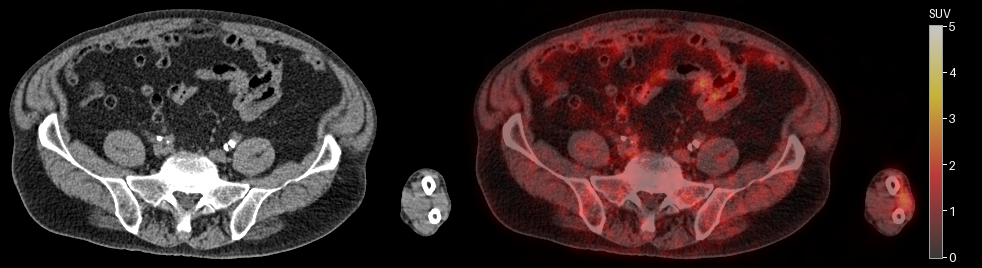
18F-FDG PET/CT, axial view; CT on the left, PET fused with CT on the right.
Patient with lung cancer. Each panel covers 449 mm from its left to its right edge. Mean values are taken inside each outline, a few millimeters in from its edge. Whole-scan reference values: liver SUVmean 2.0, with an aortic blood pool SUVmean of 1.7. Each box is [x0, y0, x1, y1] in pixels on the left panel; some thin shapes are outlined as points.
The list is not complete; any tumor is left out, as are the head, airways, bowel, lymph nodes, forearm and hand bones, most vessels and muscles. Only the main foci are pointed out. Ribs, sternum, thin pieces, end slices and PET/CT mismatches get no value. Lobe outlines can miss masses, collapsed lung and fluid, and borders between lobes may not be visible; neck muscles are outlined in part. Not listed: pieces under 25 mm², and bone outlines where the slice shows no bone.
Pelvic level.
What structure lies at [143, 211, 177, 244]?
Right paraspinal muscles, mean SUV 0.7.
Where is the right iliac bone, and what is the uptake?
Outline 51,112 56,114 60,137 78,161 104,177 125,181 140,206 137,233 126,230 121,224 115,214 114,198 99,179 41,144 38,128; mean SUV 1.0.
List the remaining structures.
Left paraspinal muscles: [192, 218, 225, 247]; mean SUV 0.6
Left gluteus maximus: [255, 221, 280, 234]
Right iliac vein: [154, 143, 164, 154]
Right gluteus medius: outline 41,151 53,152 108,192 113,200 111,210 103,210 55,184 41,162; mean SUV 0.8
Sacrum: [126, 158, 248, 213]; mean SUV 1.1
Left iliac bone: outline 326,134 331,134 341,152 336,165 292,180 272,191 260,203 254,222 244,236 232,239 232,212 248,192 252,188 276,188 289,178 301,175 317,159; mean SUV 1.0
Right gluteus maximus: [86, 211, 114, 228]; mean SUV 0.6
Right iliopsoas muscle: [64, 131, 142, 174]; mean SUV 0.8
Left iliac artery: [225, 134, 240, 147]
Left iliopsoas muscle: [234, 138, 271, 174] and outline 317,138 321,140 321,147 307,168 274,184 255,184 255,178 270,174 286,161 302,157; mean SUV 0.7
Left gluteus medius: [261, 171, 333, 217]; mean SUV 1.1
Vertebra: [203, 206, 213, 213] and [181, 218, 190, 230]
Right iliac artery: [151, 135, 173, 142]
Left iliac vein: [209, 149, 228, 162]